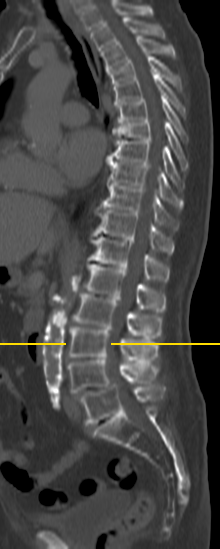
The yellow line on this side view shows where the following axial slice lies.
The slice is at L3.
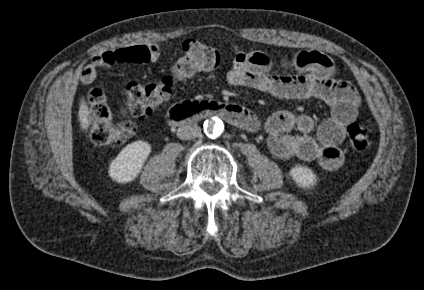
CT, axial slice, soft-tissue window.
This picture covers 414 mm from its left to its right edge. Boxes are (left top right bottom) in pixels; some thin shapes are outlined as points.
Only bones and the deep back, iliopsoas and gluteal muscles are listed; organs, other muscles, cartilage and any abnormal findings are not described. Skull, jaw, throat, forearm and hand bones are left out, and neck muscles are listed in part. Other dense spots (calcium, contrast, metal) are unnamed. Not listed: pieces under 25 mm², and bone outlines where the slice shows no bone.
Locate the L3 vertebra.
Outline 204,145 217,145 228,151 236,165 234,180 237,186 262,199 218,198 213,208 216,227 213,234 207,230 209,211 202,198 180,195 160,200 186,181 187,162 192,153.
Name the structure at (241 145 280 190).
Left psoas.
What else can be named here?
Right psoas: (140 144 180 189)
Right deep back muscles: (129 204 205 254)
Left deep back muscles: (220 204 294 254)
Part of L2: (195 199 202 206) and (218 201 226 209)